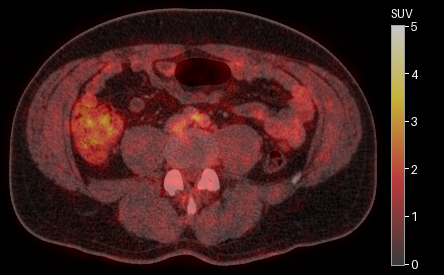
PET/CT with FDG, transverse slice; fused image.
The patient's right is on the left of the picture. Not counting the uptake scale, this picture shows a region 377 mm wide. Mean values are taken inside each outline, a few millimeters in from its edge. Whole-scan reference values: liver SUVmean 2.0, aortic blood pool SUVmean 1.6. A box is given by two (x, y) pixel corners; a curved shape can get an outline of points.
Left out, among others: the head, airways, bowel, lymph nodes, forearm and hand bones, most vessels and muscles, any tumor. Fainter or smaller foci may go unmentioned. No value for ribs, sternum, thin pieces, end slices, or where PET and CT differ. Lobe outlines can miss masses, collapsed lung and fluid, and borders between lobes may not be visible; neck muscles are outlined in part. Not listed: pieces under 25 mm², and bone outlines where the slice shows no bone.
Abdomen.
Structures:
- Left common iliac artery: (197, 114)-(210, 127)
- Right common iliac artery: (182, 106)-(196, 121)
- Inferior vena cava: (167, 117)-(181, 127)
- Left deep back muscles: (197, 188)-(261, 242); SUVmean 0.7
- Right deep back muscles: (121, 186)-(184, 239); SUVmean 0.7
- Left psoas: (219, 126)-(258, 171); SUVmean 0.9
- Right psoas: (122, 126)-(164, 171); SUVmean 0.8
- Left ilium: (291, 172)-(300, 184)
- Vertebrae (parts of two levels): (164, 169)-(180, 190) and (202, 169)-(218, 188) and (170, 177)-(181, 194) and (199, 177)-(212, 188) and (188, 200)-(195, 211)